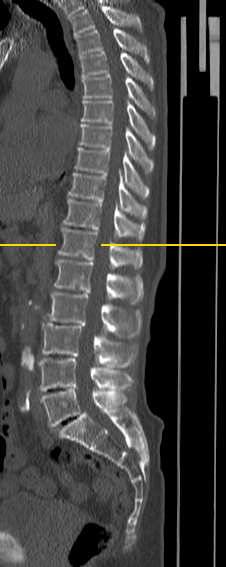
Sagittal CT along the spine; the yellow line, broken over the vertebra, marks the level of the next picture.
The line runs through the body of T12.
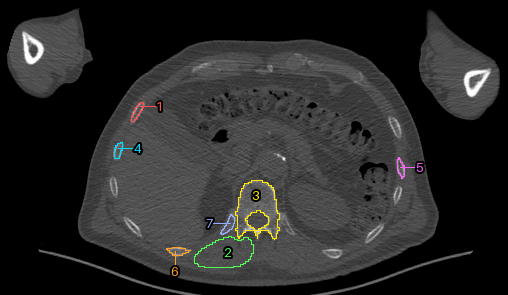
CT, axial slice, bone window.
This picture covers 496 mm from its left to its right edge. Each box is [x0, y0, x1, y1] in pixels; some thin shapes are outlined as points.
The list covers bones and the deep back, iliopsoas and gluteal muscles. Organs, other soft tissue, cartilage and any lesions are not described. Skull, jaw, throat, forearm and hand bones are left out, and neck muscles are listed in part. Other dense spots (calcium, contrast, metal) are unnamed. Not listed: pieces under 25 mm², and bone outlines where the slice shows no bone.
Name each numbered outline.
1: right 7th rib
2: right deep back muscles
3: T12 vertebra
4: right 8th rib
5: left 8th rib
6: right 11th rib
7: right 12th rib
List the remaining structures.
Left 6th rib: [354, 73, 362, 82]
Left 7th rib: [389, 116, 400, 138]
Left 9th rib: [394, 187, 400, 203]
Left 10th rib: [366, 224, 384, 243]
Left 11th rib: [323, 250, 342, 258]
Left 12th rib: [280, 215, 294, 234]
Right 9th rib: [109, 176, 117, 196]
Right 10th rib: [123, 216, 140, 236]
Left humerus: [463, 68, 490, 97]
Right humerus: [22, 31, 44, 64]
Left deep back muscles: [261, 236, 320, 269]